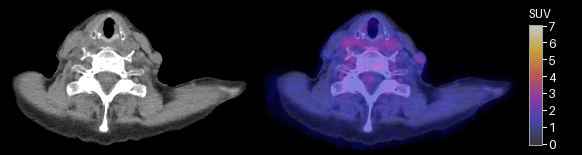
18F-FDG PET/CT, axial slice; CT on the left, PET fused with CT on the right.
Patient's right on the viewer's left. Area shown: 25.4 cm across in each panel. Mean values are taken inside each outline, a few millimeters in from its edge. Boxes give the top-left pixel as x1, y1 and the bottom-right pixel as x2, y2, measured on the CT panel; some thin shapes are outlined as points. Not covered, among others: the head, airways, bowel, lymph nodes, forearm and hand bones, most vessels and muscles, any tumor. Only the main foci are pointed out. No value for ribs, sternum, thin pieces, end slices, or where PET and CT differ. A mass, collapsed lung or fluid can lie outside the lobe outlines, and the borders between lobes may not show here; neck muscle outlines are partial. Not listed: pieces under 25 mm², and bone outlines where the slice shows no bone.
Lower neck and top of the chest.
The left deep back muscles are at x1=112 y1=97 x2=135 y2=121, SUVmean about 1.5. The right deep back muscles are at x1=74 y1=94 x2=98 y2=118, SUVmean about 1.4. Vertebrae (parts of three levels), x1=82 y1=48 x2=131 y2=62 and outline 93,61 101,65 115,65 122,61 125,71 143,71 132,74 127,79 131,82 127,89 116,93 105,107 99,94 79,80 82,74 72,69 75,65 90,69 and x1=67 y1=81 x2=87 y2=94 and x1=128 y1=83 x2=145 y2=96 and x1=100 y1=113 x2=107 y2=131, SUVmean about 1.9.